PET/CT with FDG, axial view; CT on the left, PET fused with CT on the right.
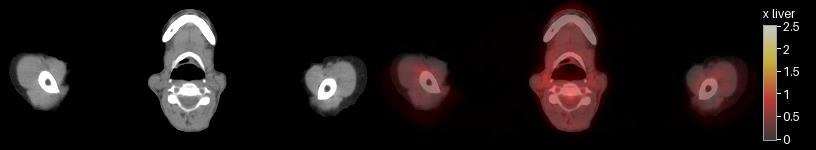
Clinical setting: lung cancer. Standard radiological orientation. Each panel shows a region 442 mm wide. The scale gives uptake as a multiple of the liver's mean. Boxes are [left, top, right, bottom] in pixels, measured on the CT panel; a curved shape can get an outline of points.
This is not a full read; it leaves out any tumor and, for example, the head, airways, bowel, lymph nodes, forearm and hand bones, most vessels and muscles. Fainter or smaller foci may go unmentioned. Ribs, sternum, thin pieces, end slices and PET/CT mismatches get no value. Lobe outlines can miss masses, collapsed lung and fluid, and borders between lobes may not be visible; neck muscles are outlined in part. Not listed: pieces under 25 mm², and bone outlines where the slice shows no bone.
Level of the middle cervical spine.
The left humerus is at [318, 78, 336, 99], mean uptake 0.4 times the liver's. Right humerus [39, 71, 57, 92]: mean uptake 0.4 times the liver's. Cervical vertebrae (parts of two levels) at [168, 83, 209, 95] and [168, 96, 177, 101] and [199, 100, 207, 103].